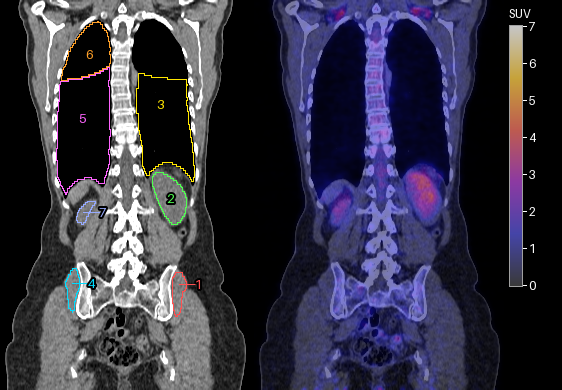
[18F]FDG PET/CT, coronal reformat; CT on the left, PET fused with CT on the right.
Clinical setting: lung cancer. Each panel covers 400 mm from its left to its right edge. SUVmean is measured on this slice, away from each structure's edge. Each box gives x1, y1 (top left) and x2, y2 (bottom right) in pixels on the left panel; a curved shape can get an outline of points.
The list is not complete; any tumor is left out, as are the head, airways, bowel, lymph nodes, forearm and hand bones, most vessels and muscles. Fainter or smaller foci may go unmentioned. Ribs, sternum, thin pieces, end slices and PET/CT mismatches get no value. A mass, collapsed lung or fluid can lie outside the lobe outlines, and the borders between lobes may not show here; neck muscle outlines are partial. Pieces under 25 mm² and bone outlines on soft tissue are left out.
The plane lies in the back part of the trunk.
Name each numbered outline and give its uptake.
1: left gluteus medius, mean SUV 0.5
2: left kidney, mean SUV 2.7
3: lower lobe of the left lung, mean SUV 0.5
4: right gluteus medius, mean SUV 0.6
5: lower lobe of the right lung, mean SUV 0.4
6: upper lobe of the right lung, mean SUV 0.4
7: right kidney, mean SUV 2.4
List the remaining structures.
Liver: x1=68 y1=180 x2=88 y2=203
Upper lobe of the left lung: x1=133 y1=21 x2=186 y2=78; mean SUV 0.4
Aorta: x1=131 y1=71 x2=137 y2=87
Left paraspinal muscles: x1=141 y1=221 x2=156 y2=261 and x1=126 y1=0 x2=139 y2=12; mean SUV 1.0
Right paraspinal muscles: x1=96 y1=223 x2=112 y2=261 and x1=101 y1=0 x2=118 y2=18; mean SUV 1.0
Left gluteus maximus: x1=163 y1=291 x2=207 y2=389; mean SUV 0.5
Right gluteus maximus: x1=42 y1=285 x2=92 y2=389; mean SUV 0.5
Left iliac bone: x1=157 y1=264 x2=175 y2=320; mean SUV 1.3
Left pelvic bone: x1=160 y1=351 x2=166 y2=363
Left ischium: x1=171 y1=369 x2=173 y2=380
Right iliac bone: x1=76 y1=262 x2=89 y2=318; mean SUV 1.3
Right ischium: x1=72 y1=367 x2=75 y2=376 and x1=80 y1=352 x2=83 y2=357
Sacrum: x1=90 y1=276 x2=158 y2=318; mean SUV 1.2
Left clavicle: x1=179 y1=0 x2=192 y2=5
Right clavicle: x1=50 y1=0 x2=67 y2=6
Left scapula: outline 182,13 186,19 190,21 196,19 198,22 197,33 201,73 201,102 199,108 196,108 201,87 197,36 193,28 183,20 and x1=205 y1=0 x2=215 y2=3
Right scapula: outline 40,0 42,0 44,4 42,9 42,14 44,15 46,19 48,19 51,22 54,22 55,24 60,24 61,22 63,22 63,27 61,29 58,29 53,34 50,43 49,61 47,67 47,87 48,88 47,100 49,103 48,110 46,110 45,108 46,92 47,91 46,64 47,63 47,52 50,42 50,32 45,23 43,15 42,14 34,14 32,12 33,4 35,2 39,2; mean SUV 0.9
Vertebrae (parts of 17 levels): x1=119 y1=4 x2=125 y2=12 and x1=136 y1=11 x2=144 y2=20 and x1=101 y1=13 x2=105 y2=18 and x1=112 y1=15 x2=133 y2=23 and x1=112 y1=24 x2=118 y2=33 and x1=126 y1=24 x2=132 y2=35 and x1=113 y1=41 x2=130 y2=55 and x1=111 y1=56 x2=128 y2=68 and x1=110 y1=69 x2=128 y2=83 and x1=111 y1=82 x2=130 y2=96 and x1=112 y1=97 x2=133 y2=111 and x1=114 y1=112 x2=135 y2=126 and x1=115 y1=127 x2=135 y2=141 and x1=130 y1=144 x2=137 y2=156 and x1=115 y1=146 x2=121 y2=156 and x1=114 y1=165 x2=118 y2=175 and x1=133 y1=165 x2=137 y2=175 and x1=111 y1=184 x2=121 y2=196 and x1=131 y1=184 x2=140 y2=196 and outline 134,199 142,208 152,208 149,213 139,213 138,211 135,214 137,217 135,230 128,218 125,219 121,230 119,230 118,213 113,213 112,211 101,213 103,208 110,210 118,201 123,211 127,214 131,209 131,204 134,203 and x1=113 y1=221 x2=116 y2=231 and x1=136 y1=221 x2=141 y2=231 and x1=116 y1=231 x2=138 y2=252 and x1=111 y1=242 x2=115 y2=250 and x1=138 y1=242 x2=142 y2=252 and x1=113 y1=251 x2=138 y2=271 and x1=107 y1=261 x2=113 y2=269 and x1=139 y1=262 x2=146 y2=271 and x1=115 y1=270 x2=124 y2=278 and x1=128 y1=270 x2=137 y2=278; mean SUV 1.7
Right ribs: x1=81 y1=17 x2=92 y2=27 and x1=106 y1=24 x2=110 y2=29 and x1=111 y1=37 x2=113 y2=46 and x1=64 y1=51 x2=67 y2=59 and x1=57 y1=69 x2=61 y2=78 and x1=54 y1=84 x2=58 y2=93 and x1=54 y1=97 x2=57 y2=108 and x1=53 y1=114 x2=55 y2=125 and x1=112 y1=129 x2=113 y2=136 and x1=53 y1=131 x2=55 y2=140 and x1=110 y1=148 x2=113 y2=155 and x1=53 y1=152 x2=55 y2=162 and x1=109 y1=169 x2=112 y2=175 and x1=54 y1=178 x2=58 y2=186 and x1=63 y1=201 x2=67 y2=207
Left ribs: outline 143,13 153,13 154,15 162,17 163,20 170,27 167,27 165,23 159,20 155,20 154,18 148,18 147,16 143,18 and x1=133 y1=24 x2=137 y2=29 and x1=131 y1=39 x2=132 y2=44 and x1=182 y1=49 x2=185 y2=57 and x1=187 y1=64 x2=190 y2=72 and x1=188 y1=77 x2=192 y2=85 and x1=188 y1=92 x2=192 y2=100 and x1=189 y1=107 x2=193 y2=117 and x1=191 y1=122 x2=194 y2=134 and x1=193 y1=142 x2=196 y2=156 and x1=139 y1=146 x2=140 y2=153 and x1=195 y1=169 x2=198 y2=179 and x1=139 y1=171 x2=142 y2=175 and x1=190 y1=199 x2=192 y2=205
There is a focus of increased uptake in the lower neck, right of the midline (SUV up to 3.4 here), at x1=83 y1=9 x2=89 y2=18. A focus of increased uptake lies in the lower neck, left of the midline, at x1=158 y1=9 x2=165 y2=12; SUV up to 3.3 here.